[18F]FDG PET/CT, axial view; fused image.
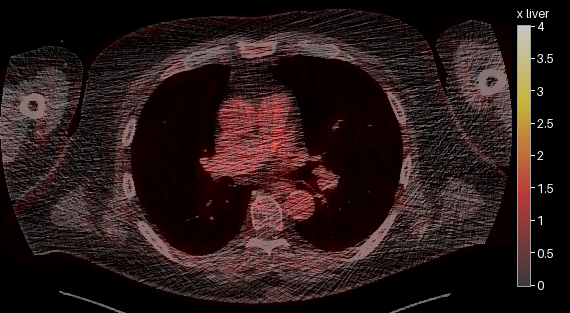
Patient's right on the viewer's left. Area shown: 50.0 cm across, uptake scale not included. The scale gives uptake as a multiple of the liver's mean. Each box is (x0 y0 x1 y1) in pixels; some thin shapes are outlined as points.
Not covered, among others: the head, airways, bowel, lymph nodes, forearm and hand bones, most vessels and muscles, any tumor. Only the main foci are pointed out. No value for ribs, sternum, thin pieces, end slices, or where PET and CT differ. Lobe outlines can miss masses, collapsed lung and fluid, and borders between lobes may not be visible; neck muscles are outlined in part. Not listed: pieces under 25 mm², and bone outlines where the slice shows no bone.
The slice passes through the chest.
| Structure | Location | Uptake |
|---|---|---|
| left lower lobe | (295 163 398 251) | mean uptake 0.2 times the liver's |
| right lower lobe | (138 182 257 254) | mean uptake 0.2 times the liver's |
| left upper lobe | (267 57 400 174) | mean uptake 0.1 times the liver's |
| right upper lobe | (130 66 229 196) | mean uptake 0.1 times the liver's |
| aorta | (218 100 254 133) and (282 189 312 220) | mean uptake 0.9 times the liver's |
| pulmonary artery | (212 95 288 174) and (322 173 336 188) | mean uptake 0.9 times the liver's |
| left deep back muscles | (274 249 316 274) | mean uptake 0.5 times the liver's |
| right deep back muscles | (223 249 265 272) | mean uptake 0.4 times the liver's |
| left humerus | (477 68 505 95) | mean uptake 0.2 times the liver's |
| right humerus | (19 94 45 118) | mean uptake 0.2 times the liver's |
| sternum | (241 41 275 57) | - |
| vertebra | (251 196 281 229) and (246 238 287 252) | mean uptake 0.6 times the liver's |
| right ribs | (161 68 178 78) and (123 121 134 144) and (123 176 135 199) and outline 142,222 177,260 165,255 151,243 140,229 | - |
| left ribs | (333 50 354 61) and (389 95 404 123) and (400 158 410 186) and outline 392,214 392,222 379,242 360,257 350,260 357,253 356,248 364,244 | - |